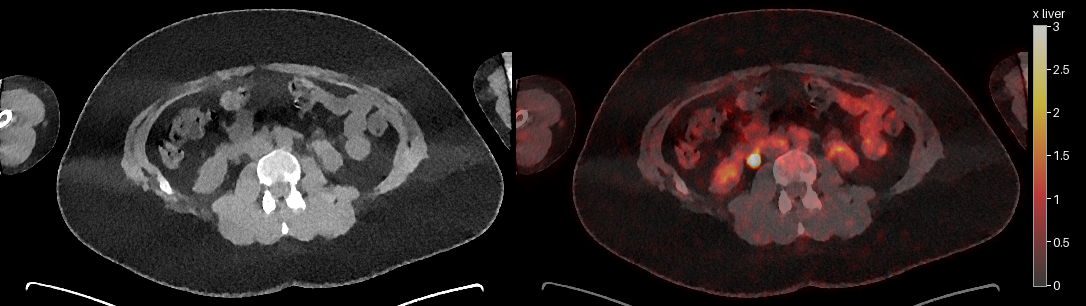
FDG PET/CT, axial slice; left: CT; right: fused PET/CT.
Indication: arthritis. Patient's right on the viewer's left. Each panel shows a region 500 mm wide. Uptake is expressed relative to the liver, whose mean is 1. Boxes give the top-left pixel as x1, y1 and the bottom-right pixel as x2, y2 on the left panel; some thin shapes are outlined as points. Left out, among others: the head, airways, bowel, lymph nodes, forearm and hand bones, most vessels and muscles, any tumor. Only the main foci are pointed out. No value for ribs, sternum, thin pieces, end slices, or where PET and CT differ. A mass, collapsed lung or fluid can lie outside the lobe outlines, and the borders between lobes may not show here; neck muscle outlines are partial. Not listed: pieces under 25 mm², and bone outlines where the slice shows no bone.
Abdominal level.
Right kidney at x1=195 y1=158 x2=226 y2=191. Aorta at x1=276 y1=134 x2=292 y2=148. The inferior vena cava is at x1=250 y1=142 x2=272 y2=156. Left deep back muscles, x1=292 y1=198 x2=351 y2=239, mean uptake 0.2 times the liver's. Right deep back muscles, x1=221 y1=206 x2=279 y2=242, mean uptake 0.2 times the liver's. Left psoas, x1=300 y1=156 x2=325 y2=188, mean uptake 0.2 times the liver's. The right psoas is at x1=237 y1=163 x2=256 y2=197, mean uptake 0.1 times the liver's. The vertebrae (parts of two levels) are at x1=258 y1=151 x2=306 y2=208 and x1=262 y1=189 x2=271 y2=213 and x1=288 y1=197 x2=295 y2=207 and x1=267 y1=198 x2=274 y2=211, mean uptake 0.7 times the liver's. The right rib is at x1=160 y1=176 x2=171 y2=194.
There is increased uptake at x1=231 y1=153 x2=244 y2=167 (peak above 3 times the liver's mean, the top of the scale).